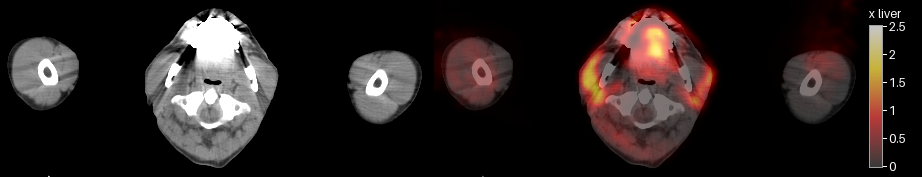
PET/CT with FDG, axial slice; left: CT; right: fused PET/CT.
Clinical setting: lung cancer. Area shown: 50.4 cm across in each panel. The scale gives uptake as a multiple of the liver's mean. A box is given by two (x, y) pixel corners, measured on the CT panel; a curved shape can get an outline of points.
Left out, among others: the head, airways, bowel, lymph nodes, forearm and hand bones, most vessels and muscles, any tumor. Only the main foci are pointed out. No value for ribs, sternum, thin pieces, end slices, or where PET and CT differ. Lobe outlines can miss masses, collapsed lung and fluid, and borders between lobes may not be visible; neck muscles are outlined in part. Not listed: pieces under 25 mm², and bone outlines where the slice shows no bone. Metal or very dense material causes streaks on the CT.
Level of the upper cervical spine.
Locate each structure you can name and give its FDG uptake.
Left humerus (366, 70)-(387, 95): mean uptake 0.1 times the liver's. Right humerus (38, 59)-(57, 85): mean uptake 0.4 times the liver's. Cervical vertebrae (parts of two levels), (204, 91)-(216, 103) and (172, 92)-(202, 114) and (220, 94)-(249, 118) and (201, 122)-(221, 128), mean uptake 0.1 times the liver's.
Focal uptake at the level of the upper neck, over 4 cm in front of the spine, at (214, 29)-(228, 56): peak uptake 2.0 times the liver's mean. Focal uptake at the level of the upper neck, far right of the midline, at (149, 59)-(167, 101): peak uptake 1.8 times the liver's mean.